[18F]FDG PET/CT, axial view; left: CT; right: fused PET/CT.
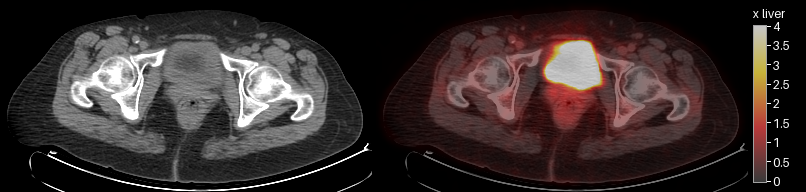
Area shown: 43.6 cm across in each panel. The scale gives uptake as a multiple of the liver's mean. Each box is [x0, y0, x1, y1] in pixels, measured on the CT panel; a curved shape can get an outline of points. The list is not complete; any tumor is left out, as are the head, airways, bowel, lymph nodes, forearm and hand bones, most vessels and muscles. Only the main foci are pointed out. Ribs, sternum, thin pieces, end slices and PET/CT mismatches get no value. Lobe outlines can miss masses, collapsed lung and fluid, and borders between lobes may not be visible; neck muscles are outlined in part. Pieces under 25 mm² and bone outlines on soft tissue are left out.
The slice passes through the pelvis.
Bladder [164, 47, 223, 87]: peak above the display maximum of 4 x liver. Left external iliac or femoral artery at [251, 43, 259, 51]. Right femoral artery: [132, 35, 139, 43]. Left external iliac or femoral vein: [240, 46, 251, 55]. The right femoral vein is at [139, 41, 147, 48]. Left gluteus maximus, [204, 116, 321, 160], about 0.3 x liver. Right gluteus maximus outline 60,98 80,112 157,138 162,144 161,150 156,153 134,151 69,127 55,114 55,105: about 0.3 x liver. Left gluteus medius at [309, 79, 323, 100]. Right gluteus medius at [62, 64, 73, 91]. The left iliopsoas muscle is at [262, 46, 285, 64], about 0.3 x liver. Right iliopsoas muscle [108, 35, 128, 51]: about 0.3 x liver. Left acetabulum, superior pubic ramus and ischium, outline 221,54 257,64 245,75 243,86 268,106 244,126 237,124 241,101 239,78 235,72 226,68, about 0.6 x liver. Right acetabulum, superior pubic ramus and ischium outline 163,50 160,63 148,68 143,75 137,117 127,118 112,95 134,86 137,81 138,73 130,56: about 0.6 x liver. Left femur, [247, 65, 313, 120], about 0.2 x liver. Right femur, [72, 56, 134, 106], about 0.3 x liver.